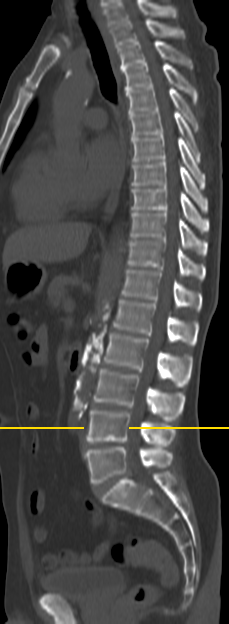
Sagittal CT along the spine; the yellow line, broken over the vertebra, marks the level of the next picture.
The line runs through the body of L4.
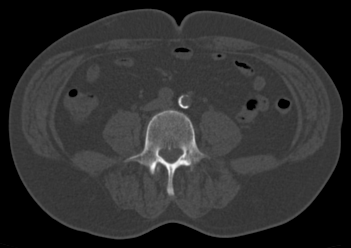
Transverse CT slice, bone window.
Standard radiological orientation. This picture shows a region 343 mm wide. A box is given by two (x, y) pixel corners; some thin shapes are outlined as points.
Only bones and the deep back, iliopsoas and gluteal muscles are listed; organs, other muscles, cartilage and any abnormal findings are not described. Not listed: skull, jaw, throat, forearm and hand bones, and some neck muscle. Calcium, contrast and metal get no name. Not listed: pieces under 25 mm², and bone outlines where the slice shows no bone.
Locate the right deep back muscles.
At (106, 166)-(165, 215).
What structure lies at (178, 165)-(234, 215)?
Left deep back muscles.
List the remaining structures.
L4 vertebra: outline (163, 111) (182, 112) (190, 119) (194, 144) (205, 155) (193, 164) (181, 164) (174, 169) (171, 179) (173, 195) (168, 193) (168, 169) (164, 164) (157, 162) (152, 173) (148, 165) (125, 161) (143, 151) (149, 122) (155, 114)
Right psoas: (106, 111)-(140, 151)
Left psoas: (201, 111)-(239, 153)